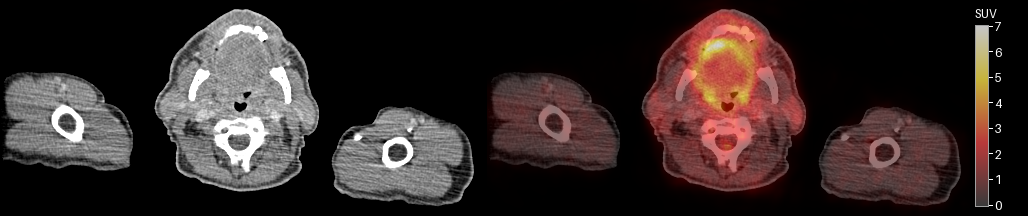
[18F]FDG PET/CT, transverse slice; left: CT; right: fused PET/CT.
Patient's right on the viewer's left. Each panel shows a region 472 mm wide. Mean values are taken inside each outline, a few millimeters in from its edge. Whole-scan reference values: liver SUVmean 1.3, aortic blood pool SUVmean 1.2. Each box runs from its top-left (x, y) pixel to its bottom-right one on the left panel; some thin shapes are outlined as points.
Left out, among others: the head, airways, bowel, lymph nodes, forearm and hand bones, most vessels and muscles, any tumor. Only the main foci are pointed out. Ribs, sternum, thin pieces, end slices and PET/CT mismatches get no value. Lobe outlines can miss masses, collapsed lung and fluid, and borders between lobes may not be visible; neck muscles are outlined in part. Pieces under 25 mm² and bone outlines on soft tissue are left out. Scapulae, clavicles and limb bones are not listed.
Level of the upper cervical spine.
Outlined structures:
Cervical vertebra: (215, 117) to (264, 171); SUVmean about 2.1
Increased uptake at the level of the upper neck, over 4 cm in front of the spine, near the midline covers (201, 15) to (273, 119) (peak over SUV 7, where the scale ends). Focal uptake at the level of the upper neck, near the midline, next to the spine, at (236, 142) to (244, 151): peak SUV 3.3 in this picture. At the edge of a vertebra, degenerative change or muscle can take up FDG; infection, inflammation or a tumor can look the same.